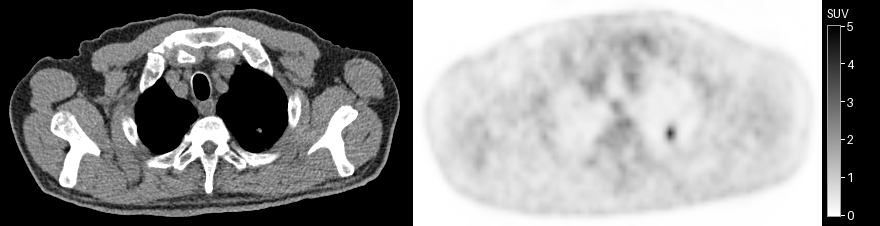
18F-FDG PET/CT, transverse slice; CT on the left, PET in inverted gray scale on the right.
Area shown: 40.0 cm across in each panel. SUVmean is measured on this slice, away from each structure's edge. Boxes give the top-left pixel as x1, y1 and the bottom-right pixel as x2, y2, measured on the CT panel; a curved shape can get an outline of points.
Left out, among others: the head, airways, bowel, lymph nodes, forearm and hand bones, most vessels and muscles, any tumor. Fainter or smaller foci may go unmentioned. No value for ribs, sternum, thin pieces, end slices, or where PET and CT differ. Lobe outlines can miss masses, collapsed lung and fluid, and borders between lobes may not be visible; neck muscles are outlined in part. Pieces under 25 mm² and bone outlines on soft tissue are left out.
Level of the thoracic inlet.
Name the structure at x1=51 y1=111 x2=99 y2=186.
Right scapula, SUVmean 1.0.
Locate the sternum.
At x1=174 y1=27 x2=232 y2=47.
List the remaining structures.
Left clavicle: x1=218 y1=47 x2=234 y2=57
Left deep back muscles: x1=215 y1=162 x2=242 y2=187; SUVmean 0.9
Right clavicle: x1=176 y1=48 x2=194 y2=62
Right ribs: x1=140 y1=49 x2=162 y2=92 and x1=124 y1=122 x2=139 y2=144 and outline 187,136 189,137 188,145 171,166 149,164 157,157 174,152
Left scapula: x1=310 y1=105 x2=357 y2=175; SUVmean 0.9
Vertebrae (parts of two levels): x1=190 y1=117 x2=228 y2=141 and x1=175 y1=140 x2=203 y2=169 and outline 221,140 225,142 229,151 245,162 245,166 237,167 227,160 225,152 215,152 220,144 218,142 and x1=201 y1=157 x2=216 y2=192; SUVmean 1.8
Right upper lobe: x1=137 y1=80 x2=196 y2=152; SUVmean 0.5
Left upper lobe: x1=217 y1=67 x2=286 y2=151; SUVmean 0.4
Right deep back muscles: x1=175 y1=162 x2=203 y2=187; SUVmean 0.9
Left ribs: x1=244 y1=39 x2=271 y2=75 and x1=287 y1=97 x2=299 y2=126 and x1=238 y1=150 x2=274 y2=164